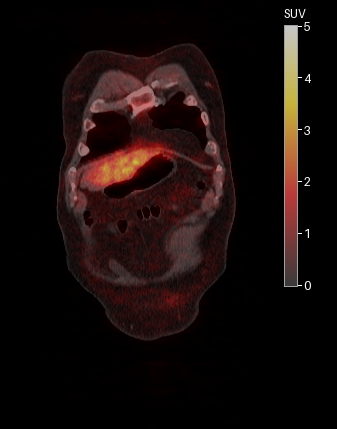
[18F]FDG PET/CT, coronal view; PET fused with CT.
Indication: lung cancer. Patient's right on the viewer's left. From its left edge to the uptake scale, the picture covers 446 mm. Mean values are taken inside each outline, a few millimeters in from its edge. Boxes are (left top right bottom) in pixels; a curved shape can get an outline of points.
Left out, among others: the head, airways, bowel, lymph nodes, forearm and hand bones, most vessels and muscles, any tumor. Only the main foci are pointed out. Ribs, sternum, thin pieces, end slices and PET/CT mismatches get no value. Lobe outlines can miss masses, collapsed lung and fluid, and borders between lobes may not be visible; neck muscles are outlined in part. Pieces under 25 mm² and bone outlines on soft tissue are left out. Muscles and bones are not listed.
The plane lies in the front part of the trunk.
The liver is at (80 150 158 192), SUVmean about 2.3. Right middle lobe, (84 116 127 158), SUVmean about 0.2, well below the liver. Left upper lobe (151 103 204 145): SUVmean about 0.2, well below the liver. Right upper lobe at (96 114 116 117). The stomach is at (102 154 175 199), SUVmean about 0.3, well below the liver.